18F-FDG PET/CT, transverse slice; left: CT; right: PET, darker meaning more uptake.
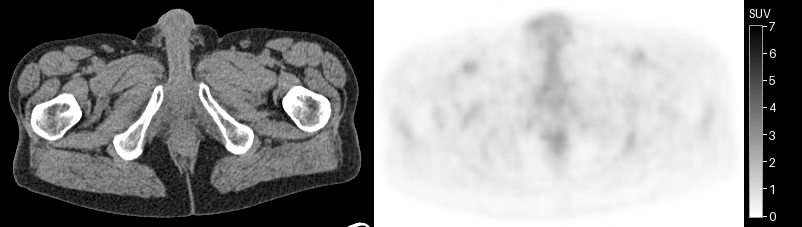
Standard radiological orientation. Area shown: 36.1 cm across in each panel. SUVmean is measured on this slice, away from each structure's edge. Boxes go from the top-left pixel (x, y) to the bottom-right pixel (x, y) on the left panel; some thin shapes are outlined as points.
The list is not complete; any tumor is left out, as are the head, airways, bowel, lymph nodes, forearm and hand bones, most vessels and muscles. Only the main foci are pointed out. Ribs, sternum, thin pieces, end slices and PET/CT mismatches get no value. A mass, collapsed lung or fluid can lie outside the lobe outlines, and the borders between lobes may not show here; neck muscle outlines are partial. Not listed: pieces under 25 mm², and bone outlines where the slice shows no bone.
Pelvic level.
Anatomy and uptake:
- Left gluteus maximus: (215, 135) to (336, 191); SUVmean 0.5
- Right gluteus maximus: (32, 146) to (162, 196); SUVmean 0.5
- Left iliopsoas: (279, 72) to (296, 88)
- Right iliopsoas: (66, 78) to (85, 97); SUVmean 1.0
- Left inferior pubic (ischiopubic) ramus and ischium: outline (202, 83) (220, 109) (253, 133) (250, 146) (244, 152) (237, 154) (226, 148) (225, 138) (200, 99) (199, 84); SUVmean 0.9
- Right inferior pubic (ischiopubic) ramus and ischium: outline (157, 86) (162, 86) (162, 99) (145, 129) (141, 152) (133, 159) (125, 159) (115, 149) (114, 138) (142, 117); SUVmean 0.9
- Left femur: (283, 86) to (330, 132); SUVmean 0.6
- Right femur: (30, 93) to (81, 140); SUVmean 0.6